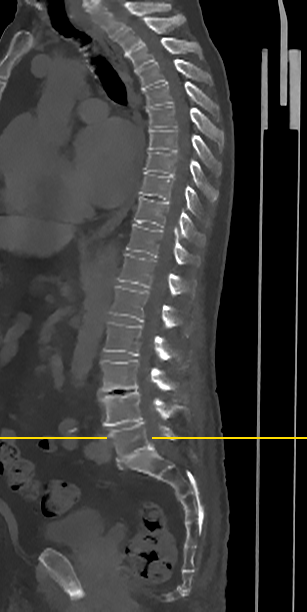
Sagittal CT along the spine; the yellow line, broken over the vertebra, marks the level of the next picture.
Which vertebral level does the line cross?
The line crosses the L5 vertebral body.
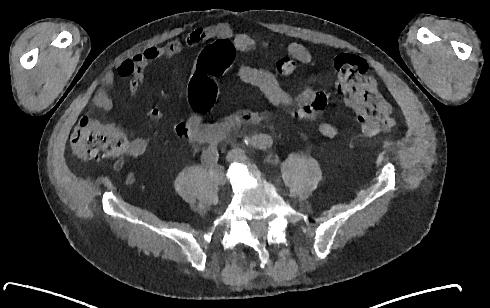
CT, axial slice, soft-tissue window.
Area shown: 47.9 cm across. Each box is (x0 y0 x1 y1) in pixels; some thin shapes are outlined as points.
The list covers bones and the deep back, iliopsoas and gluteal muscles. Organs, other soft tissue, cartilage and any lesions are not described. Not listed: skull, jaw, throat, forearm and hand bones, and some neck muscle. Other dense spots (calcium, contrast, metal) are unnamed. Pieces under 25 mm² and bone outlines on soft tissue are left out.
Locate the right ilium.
Outline 107,190 133,215 159,227 191,233 205,253 205,269 199,271 193,266 189,256 172,238 118,215 107,214 102,209 102,193.
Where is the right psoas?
At (178 167 218 206).
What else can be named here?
Right iliacus: (144 215 166 223)
Sacrum: (204 232 211 241)
Right gluteus medius: (107 218 185 261)
Left deep back muscles: (270 244 312 278)
L5 vertebra: outline 232,164 243,165 258,184 272,185 282,201 305,216 305,220 287,221 281,227 280,243 270,243 267,238 272,228 270,224 278,217 275,212 260,218 235,215 232,220 224,220 215,226 216,219 226,212 235,194 227,175 and outline 238,227 245,227 246,235 265,247 268,252 265,265 261,266 259,253 252,246 241,241 230,246 230,239
Right deep back muscles: (210 247 255 283)
Left ilium: outline 387,162 394,165 394,186 347,218 335,232 328,254 319,258 313,248 319,224 362,201 372,191
Left gluteus medius: (335 195 391 246)
Left psoas: (282 155 318 195)